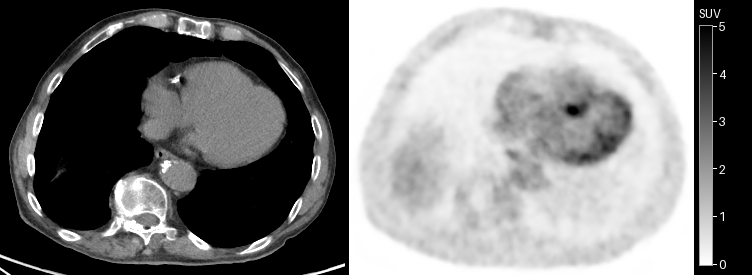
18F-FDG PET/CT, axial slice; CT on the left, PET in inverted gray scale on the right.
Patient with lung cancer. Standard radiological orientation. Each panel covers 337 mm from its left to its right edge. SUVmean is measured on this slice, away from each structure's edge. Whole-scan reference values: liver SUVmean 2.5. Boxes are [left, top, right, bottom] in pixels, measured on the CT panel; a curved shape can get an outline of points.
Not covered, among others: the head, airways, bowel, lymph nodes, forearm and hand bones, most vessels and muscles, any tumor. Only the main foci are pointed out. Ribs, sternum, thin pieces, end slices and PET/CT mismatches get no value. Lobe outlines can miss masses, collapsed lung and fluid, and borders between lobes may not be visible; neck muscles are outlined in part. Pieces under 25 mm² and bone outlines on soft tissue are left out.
The slice passes through the chest.
The lower lobe of the left lung is at [179, 161, 307, 246], mean SUV 0.6, well below the liver. Lower lobe of the right lung, [34, 96, 151, 229], mean SUV 0.8, well below the liver. The middle lobe of the right lung is at [52, 27, 213, 118], mean SUV 0.2, well below the liver. The upper lobe of the left lung is at outline 229,41 248,42 264,48 298,90 313,131 312,166 308,178 290,164 260,161 270,155 285,137 288,111 282,98 255,70 223,54 217,44, mean SUV 0.3, well below the liver. Upper lobe of the right lung: [165, 33, 216, 50]. The heart muscle is at outline 252,86 267,88 280,98 286,115 282,132 267,152 252,161 235,166 215,164 207,158 207,153 236,156 261,144 274,126 275,110 272,103 260,94 252,95 227,110 198,113 199,110 210,102, mean SUV 3.0, above the liver. Left atrium: [183, 128, 207, 151]. The right atrium is at [142, 71, 190, 137], mean SUV 1.9, below the liver. Left ventricle, [197, 95, 275, 155], mean SUV 2.3, similar to the liver. Right ventricle, [184, 62, 253, 109], mean SUV 1.5, below the liver. Aorta, [162, 161, 196, 192], mean SUV 1.9, below the liver. IVC at [143, 122, 167, 138]. The left paraspinal muscles are at [152, 236, 199, 255], mean SUV 0.9. Right paraspinal muscles [91, 235, 140, 254]: mean SUV 1.0. The sternum is at [178, 18, 209, 37]. The vertebrae (parts of two levels) are at [125, 179, 175, 242] and [115, 188, 123, 212] and [125, 221, 137, 225], mean SUV 1.4. Right ribs at [81, 31, 109, 53] and [47, 75, 60, 93] and [33, 114, 42, 135] and [28, 155, 34, 176] and [28, 194, 41, 215] and [105, 218, 121, 234] and [59, 231, 80, 240]. Left ribs at [282, 65, 302, 91] and [312, 118, 321, 139] and [311, 157, 319, 180] and [288, 200, 300, 222] and [188, 232, 208, 249] and [238, 238, 268, 253].